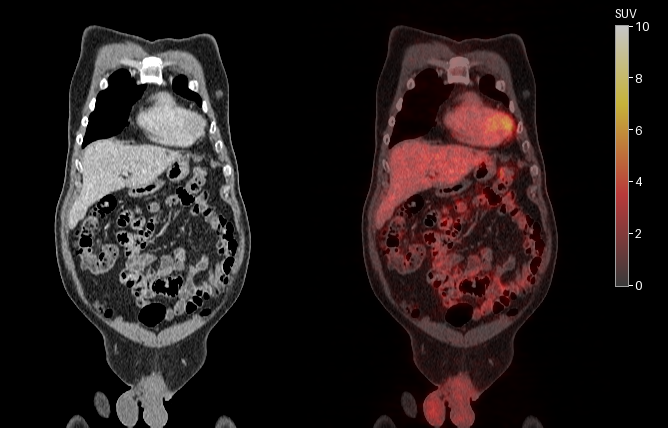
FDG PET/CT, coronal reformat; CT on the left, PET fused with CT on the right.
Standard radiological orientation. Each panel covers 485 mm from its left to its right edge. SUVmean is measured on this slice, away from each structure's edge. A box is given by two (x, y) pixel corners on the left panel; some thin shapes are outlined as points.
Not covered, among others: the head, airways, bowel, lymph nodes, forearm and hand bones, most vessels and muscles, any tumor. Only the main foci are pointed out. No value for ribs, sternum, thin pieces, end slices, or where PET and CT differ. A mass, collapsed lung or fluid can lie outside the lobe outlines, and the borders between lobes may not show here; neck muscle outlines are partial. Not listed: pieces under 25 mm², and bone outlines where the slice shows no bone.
The plane lies in the front part of the trunk.
Liver, (68, 139)-(180, 228), SUVmean about 2.8. Right middle lobe, (82, 92)-(136, 145), SUVmean about 0.4, well below the liver. The left upper lobe is at (171, 75)-(200, 104). Right upper lobe: (103, 69)-(145, 97). Stomach (166, 158)-(188, 181) and (128, 178)-(163, 196): SUVmean about 1.2, below the liver. Myocardium (185, 115)-(206, 138): SUVmean about 4.3, above the liver. Right ventricle, (138, 92)-(194, 145), SUVmean about 2.6, similar to the liver. The portal and splenic vein is at (122, 171)-(127, 174). Sternum: (139, 56)-(161, 83). Right ribs: (100, 79)-(105, 87) and (89, 98)-(94, 110) and (81, 116)-(86, 125) and (76, 135)-(81, 144) and (75, 160)-(81, 168). Left ribs: (193, 81)-(196, 91) and (203, 101)-(207, 112) and (211, 122)-(214, 132) and (215, 141)-(221, 151) and (227, 165)-(229, 170).